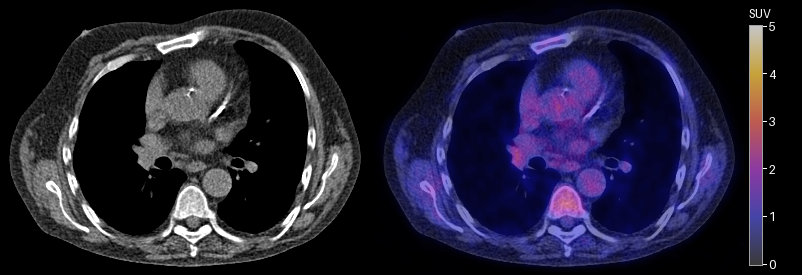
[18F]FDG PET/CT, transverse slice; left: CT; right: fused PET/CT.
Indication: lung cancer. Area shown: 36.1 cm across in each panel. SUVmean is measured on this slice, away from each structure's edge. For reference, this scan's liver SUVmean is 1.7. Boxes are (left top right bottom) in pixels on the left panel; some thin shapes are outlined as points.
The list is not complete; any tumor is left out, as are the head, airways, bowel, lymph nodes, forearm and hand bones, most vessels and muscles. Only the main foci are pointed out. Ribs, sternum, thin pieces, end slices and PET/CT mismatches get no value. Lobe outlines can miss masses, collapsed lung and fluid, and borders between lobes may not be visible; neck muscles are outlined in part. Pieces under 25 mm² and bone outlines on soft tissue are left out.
Chest.
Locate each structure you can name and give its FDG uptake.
Lower lobe of the left lung (218 157 304 233): mean SUV 0.5, well below the liver. The lower lobe of the right lung is at (81 165 185 233), mean SUV 0.5, well below the liver. Middle lobe of the right lung: (114 68 156 164). The upper lobe of the left lung is at (226 42 307 161), mean SUV 0.3, well below the liver. Upper lobe of the right lung, (74 62 157 184), mean SUV 0.4, well below the liver. Left atrium at (189 139 204 148). The right atrium is at (145 80 164 116), mean SUV 1.5, similar to the liver. Right ventricle, (185 59 225 96), mean SUV 1.4, below the liver. Aorta, (165 91 204 121) and (203 168 231 196), mean SUV 1.6, similar to the liver. Pulmonary artery: (141 146 164 162) and (248 163 256 171). Left paraspinal muscles (200 237 234 255): mean SUV 0.8. Right paraspinal muscles (155 237 187 253): mean SUV 0.6. Left scapula at (305 155 337 207). Right scapula at (46 181 87 231). Sternum at (157 34 198 53). Vertebrae (parts of two levels), (175 186 210 218) and (174 228 211 242) and (191 245 196 255), mean SUV 2.2. Right ribs: (92 71 105 84) and (69 117 77 138) and (63 148 70 164) and (68 174 76 195) and (83 205 111 236) and (159 216 174 236). Left ribs: (292 65 308 96) and (308 129 314 148) and (302 166 310 190) and (271 208 297 239) and (210 214 244 242).